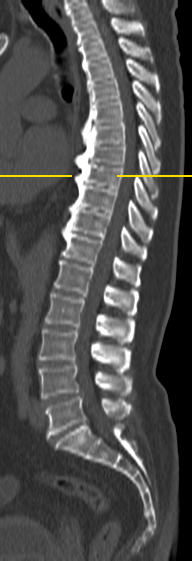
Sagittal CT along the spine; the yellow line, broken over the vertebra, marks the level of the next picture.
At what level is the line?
Level: T9.
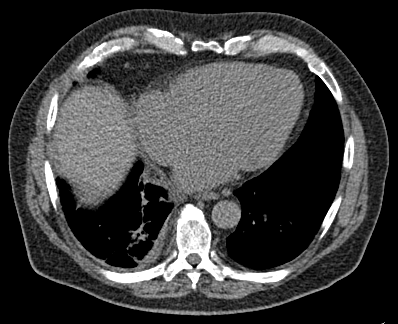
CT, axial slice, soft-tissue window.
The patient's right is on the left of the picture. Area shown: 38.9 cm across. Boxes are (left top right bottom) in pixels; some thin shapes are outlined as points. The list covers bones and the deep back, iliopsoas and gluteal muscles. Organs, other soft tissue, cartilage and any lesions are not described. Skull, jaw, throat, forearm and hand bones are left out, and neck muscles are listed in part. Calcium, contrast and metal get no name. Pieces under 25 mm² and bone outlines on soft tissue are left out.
On this slice:
Part of T8: (188 272 199 282)
T9 vertebra: (165 209 222 279)
Left 6th rib: outline 305,50 311,51 328,68 338,87 340,102 321,77 309,68 301,53
Left 7th rib: (343 138 352 169)
Left 8th rib: (320 199 339 237)
Left 9th rib: outline 212,251 222,264 234,271 250,275 276,273 282,270 285,272 275,280 264,281 226,275 219,264 211,258
Right 6th rib: (79 58 91 66)
Right 7th rib: (48 97 56 129)
Right 8th rib: (46 163 56 203)
Right 9th rib: outline 174,251 174,258 168,262 164,270 152,277 123,281 112,279 106,274 110,272 122,275 150,270 165,262
Sternum: (191 39 220 52)
Left deep back muscles: (200 275 245 296)
Right deep back muscles: (140 274 188 294)